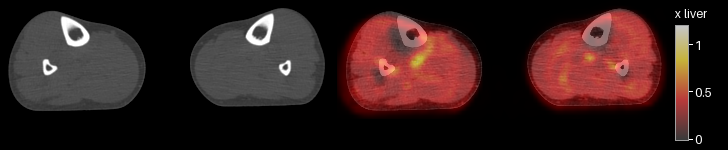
FDG PET/CT, transverse slice (bone window); CT on the left, PET fused with CT on the right.
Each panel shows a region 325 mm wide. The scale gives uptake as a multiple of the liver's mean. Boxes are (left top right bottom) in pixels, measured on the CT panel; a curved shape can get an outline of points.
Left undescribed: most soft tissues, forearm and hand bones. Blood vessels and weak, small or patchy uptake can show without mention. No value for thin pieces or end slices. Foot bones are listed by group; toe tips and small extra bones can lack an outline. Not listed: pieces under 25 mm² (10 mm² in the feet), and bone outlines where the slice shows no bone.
The slice passes through the lower legs.
The left fibula is at (278 59 291 75). Right fibula at (42 58 57 75). Left tibia (245 13 274 46): mean uptake 0.1 times the liver's. The right tibia is at (60 16 89 47), mean uptake 0.2 times the liver's.